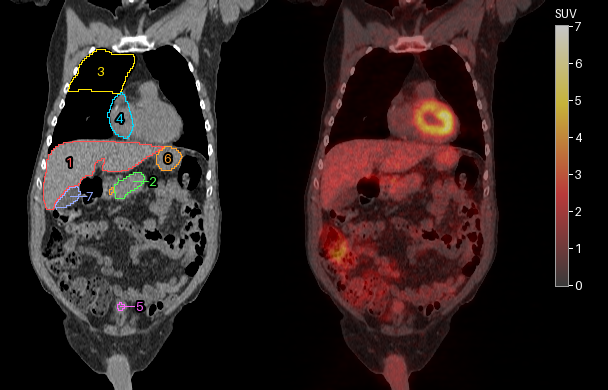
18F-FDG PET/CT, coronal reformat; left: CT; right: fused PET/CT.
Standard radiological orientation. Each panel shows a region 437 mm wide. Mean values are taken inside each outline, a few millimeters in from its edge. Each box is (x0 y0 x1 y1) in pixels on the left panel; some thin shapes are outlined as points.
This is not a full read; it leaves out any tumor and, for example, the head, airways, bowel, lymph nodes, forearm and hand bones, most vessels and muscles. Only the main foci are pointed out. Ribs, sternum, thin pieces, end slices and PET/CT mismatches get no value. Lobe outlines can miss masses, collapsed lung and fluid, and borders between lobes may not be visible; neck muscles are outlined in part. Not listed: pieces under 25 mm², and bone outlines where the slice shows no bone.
The plane lies in the front part of the trunk.
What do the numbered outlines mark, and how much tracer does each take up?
1: liver, mean SUV 1.9
2: pancreas, mean SUV 1.7
3: upper lobe of the right lung, mean SUV 0.3
4: right atrium, mean SUV 1.0
5: bladder
6: stomach with its contents, mean SUV 2.1
7: gallbladder, mean SUV 1.1
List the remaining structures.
Lower lobe of the left lung: (173 137 207 156)
Lower lobe of the right lung: outline 69,131 101,133 102,135 110,136 106,138 74,138 73,140 58,141 48,151 53,137 58,137
Middle lobe of the right lung: (53 90 116 136); mean SUV 0.3
Upper lobe of the left lung: (144 47 205 140); mean SUV 0.3
Heart muscle: (142 99 182 141); mean SUV 3.0
Left ventricle: (149 107 176 138); mean SUV 4.2
Right ventricle: (128 86 158 140); mean SUV 1.7
Portal or splenic vein: (98 159 103 164)
Pulmonary artery: (140 81 155 89)
Sternum: (117 36 150 51)
Right ribs: (88 47 94 53) and (73 67 76 74) and (64 84 67 93) and (59 99 64 108) and (51 116 56 125) and (46 135 50 143) and (41 159 45 168) and (36 178 40 186)
Left ribs: (173 45 179 51) and (189 62 193 70) and (195 81 199 91) and (200 99 204 108) and (205 120 209 130) and (208 144 211 153) and (206 171 209 177) and (206 186 211 194)